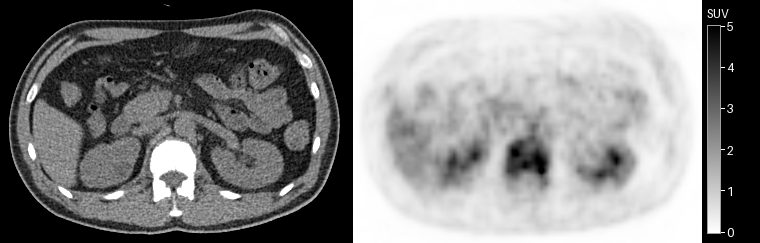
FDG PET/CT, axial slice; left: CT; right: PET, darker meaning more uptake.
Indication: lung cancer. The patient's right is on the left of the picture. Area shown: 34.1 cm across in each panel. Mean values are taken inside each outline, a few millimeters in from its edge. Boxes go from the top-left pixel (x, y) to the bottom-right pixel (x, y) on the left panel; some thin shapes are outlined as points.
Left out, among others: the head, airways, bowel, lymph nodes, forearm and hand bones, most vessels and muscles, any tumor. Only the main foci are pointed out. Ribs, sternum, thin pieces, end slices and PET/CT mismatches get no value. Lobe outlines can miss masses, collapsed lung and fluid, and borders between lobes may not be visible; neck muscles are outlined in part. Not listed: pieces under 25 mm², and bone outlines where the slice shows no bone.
Abdomen.
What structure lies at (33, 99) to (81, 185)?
Liver, SUVmean 2.1.
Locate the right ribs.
At (27, 83) to (36, 101) and (28, 143) to (35, 158) and (59, 186) to (70, 196) and (105, 191) to (121, 198).
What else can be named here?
Pancreas: (124, 88) to (167, 121); SUVmean 1.8
Left kidney: (211, 139) to (283, 187); SUVmean 2.7
Inferior vena cava: (140, 117) to (161, 133); SUVmean 1.6
Right deep back muscles: (82, 193) to (169, 224); SUVmean 0.6
Left ribs: (302, 56) to (310, 65) and (311, 83) to (318, 96) and (313, 137) to (320, 150) and (281, 185) to (292, 193) and (222, 191) to (239, 198)
Right kidney: (80, 137) to (139, 187); SUVmean 2.8
Left deep back muscles: (185, 191) to (267, 222); SUVmean 0.6
Aorta: (174, 116) to (193, 135); SUVmean 2.3
Vertebrae (parts of two levels): (151, 142) to (194, 201) and (178, 187) to (187, 195) and (160, 188) to (168, 196) and (171, 210) to (180, 215); SUVmean 4.2
Increased uptake in or close to the left kidney lies at (258, 153) to (266, 164); peak above SUV 5, the top of the scale. Increased uptake in or close to the right kidney lies at (120, 152) to (124, 158); peak SUV 4.4 in this picture.